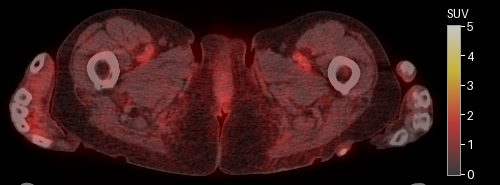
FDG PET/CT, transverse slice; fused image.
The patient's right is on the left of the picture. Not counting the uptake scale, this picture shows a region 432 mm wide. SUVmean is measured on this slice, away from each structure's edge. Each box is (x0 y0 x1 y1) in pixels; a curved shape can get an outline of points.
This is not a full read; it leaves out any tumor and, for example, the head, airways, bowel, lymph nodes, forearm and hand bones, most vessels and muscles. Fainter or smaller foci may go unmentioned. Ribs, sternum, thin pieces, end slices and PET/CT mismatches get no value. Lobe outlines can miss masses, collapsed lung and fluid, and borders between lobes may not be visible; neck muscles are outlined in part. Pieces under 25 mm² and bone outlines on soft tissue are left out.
Upper thighs.
| Structure | Location | Uptake |
|---|---|---|
| left gluteus maximus | (275 102 356 155) | SUVmean about 0.8 |
| right gluteus maximus | outline 96,97 108,100 121,122 154,134 160,140 160,147 144,147 98,127 87,111 90,100 | SUVmean about 0.7 |
| left femur | (328 55 359 93) | SUVmean about 0.7 |
| right femur | (87 51 119 88) | SUVmean about 0.7 |